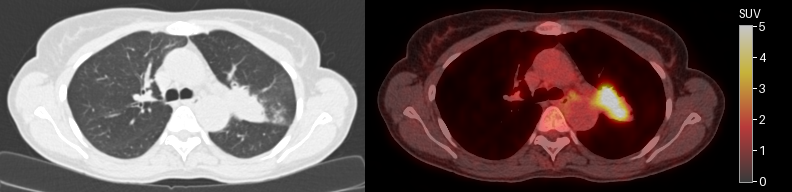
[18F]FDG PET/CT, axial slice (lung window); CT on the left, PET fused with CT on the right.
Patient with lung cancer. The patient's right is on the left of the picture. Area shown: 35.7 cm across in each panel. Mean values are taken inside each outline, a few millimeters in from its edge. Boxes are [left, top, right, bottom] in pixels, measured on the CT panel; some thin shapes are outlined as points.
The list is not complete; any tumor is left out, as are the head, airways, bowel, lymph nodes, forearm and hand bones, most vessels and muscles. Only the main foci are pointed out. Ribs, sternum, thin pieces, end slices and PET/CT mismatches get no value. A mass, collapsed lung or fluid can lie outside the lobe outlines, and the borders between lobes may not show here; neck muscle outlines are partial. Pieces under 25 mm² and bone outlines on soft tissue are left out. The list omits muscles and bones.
Thoracic level.
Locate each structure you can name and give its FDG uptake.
Left lower lobe [208, 117, 287, 158]: SUVmean about 0.6. Right lower lobe: outline 171,111 163,132 146,152 132,158 117,158 104,152 143,133. Left upper lobe, [190, 30, 295, 127], SUVmean about 0.5. The right upper lobe is at [67, 31, 187, 152], SUVmean about 0.4. Aorta, [165, 48, 206, 86] and [196, 96, 227, 130], SUVmean about 1.6.
There is a focus of increased uptake in the chest, left of the midline, next to the left upper lobe (peak over SUV 5, where the scale ends), at [228, 85, 257, 119].